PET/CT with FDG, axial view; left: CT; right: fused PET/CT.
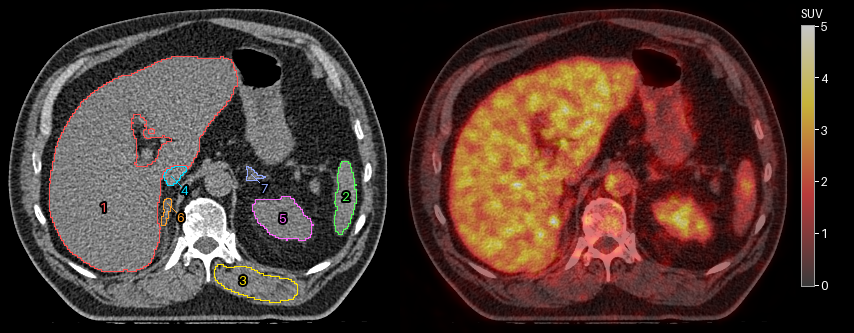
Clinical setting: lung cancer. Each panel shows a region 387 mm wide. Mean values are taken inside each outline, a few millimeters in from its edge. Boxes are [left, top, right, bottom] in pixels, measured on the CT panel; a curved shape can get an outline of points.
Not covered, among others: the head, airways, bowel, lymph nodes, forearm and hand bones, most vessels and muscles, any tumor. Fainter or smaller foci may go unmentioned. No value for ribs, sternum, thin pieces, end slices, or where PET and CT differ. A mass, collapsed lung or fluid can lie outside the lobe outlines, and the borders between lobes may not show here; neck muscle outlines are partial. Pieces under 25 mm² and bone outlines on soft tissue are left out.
Abdomen.
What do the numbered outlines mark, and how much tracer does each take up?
1: liver, SUVmean 2.8
2: spleen, SUVmean 1.8
3: left deep back muscles, SUVmean 0.6
4: inferior vena cava, SUVmean 2.0
5: left kidney, SUVmean 2.8
6: right adrenal gland
7: left adrenal gland
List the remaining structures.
Stomach: [232, 46, 293, 163]; SUVmean 0.9
Aorta: [204, 169, 231, 195]; SUVmean 2.2
Portal and splenic vein: [135, 147, 153, 165] and [294, 166, 300, 178]
Right deep back muscles: [112, 264, 202, 302]; SUVmean 0.8
Vertebra: [181, 198, 233, 280]; SUVmean 1.9
Right ribs: [32, 152, 40, 171] and [35, 204, 43, 222] and [164, 238, 185, 269] and [69, 263, 94, 277]
Left ribs: [355, 119, 362, 137] and [364, 163, 370, 180] and [355, 215, 363, 232] and [226, 236, 240, 258] and [308, 263, 330, 272]